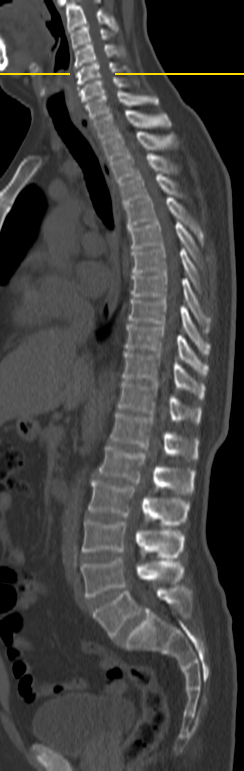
Sagittal CT along the spine; the yellow line, broken over the vertebra, marks the level of the next picture.
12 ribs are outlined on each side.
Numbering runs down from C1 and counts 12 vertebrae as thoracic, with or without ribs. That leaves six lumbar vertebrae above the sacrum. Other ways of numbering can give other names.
The line runs through the body of C5.
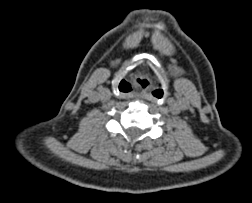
CT, axial slice, soft-tissue window.
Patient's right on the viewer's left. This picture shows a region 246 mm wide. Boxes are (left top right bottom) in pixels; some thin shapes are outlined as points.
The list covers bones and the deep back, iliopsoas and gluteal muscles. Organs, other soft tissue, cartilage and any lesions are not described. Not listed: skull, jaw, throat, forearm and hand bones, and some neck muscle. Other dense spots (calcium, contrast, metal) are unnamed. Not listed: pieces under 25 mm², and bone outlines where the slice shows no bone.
Anatomy:
C5 vertebra: (121 103 159 128) and (138 123 162 138) and (106 126 127 138) and (108 109 116 114)
Part of C6: (108 119 117 125)
Left deep back muscles (part): (141 144 160 160)